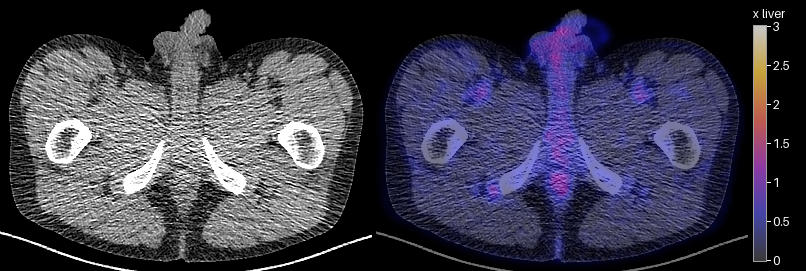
PET/CT with FDG, axial slice; left: CT; right: fused PET/CT.
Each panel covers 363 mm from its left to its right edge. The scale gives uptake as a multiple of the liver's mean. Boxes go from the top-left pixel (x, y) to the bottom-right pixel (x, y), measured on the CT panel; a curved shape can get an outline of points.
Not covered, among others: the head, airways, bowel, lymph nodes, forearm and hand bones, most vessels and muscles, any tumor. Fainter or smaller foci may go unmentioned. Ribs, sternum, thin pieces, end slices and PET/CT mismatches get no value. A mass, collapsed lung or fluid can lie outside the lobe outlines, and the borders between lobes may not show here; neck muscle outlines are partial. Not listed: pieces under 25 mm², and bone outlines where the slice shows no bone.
The slice passes through the pelvis.
Outlined structures:
- Left gluteus maximus: (205, 178) to (327, 246); mean uptake 0.2 times the liver's
- Right gluteus maximus: (37, 172) to (161, 243); mean uptake 0.2 times the liver's
- Left inferior pubic (ischiopubic) ramus and ischium: outline (202, 136) (206, 136) (222, 163) (243, 175) (246, 180) (243, 191) (234, 194) (219, 182) (202, 148); mean uptake 0.5 times the liver's
- Right inferior pubic (ischiopubic) ramus and ischium: outline (162, 140) (164, 149) (152, 176) (143, 188) (127, 194) (122, 180) (146, 164); mean uptake 0.5 times the liver's
- Left femur: (277, 121) to (324, 169); mean uptake 0.2 times the liver's
- Right femur: (45, 119) to (91, 164); mean uptake 0.3 times the liver's